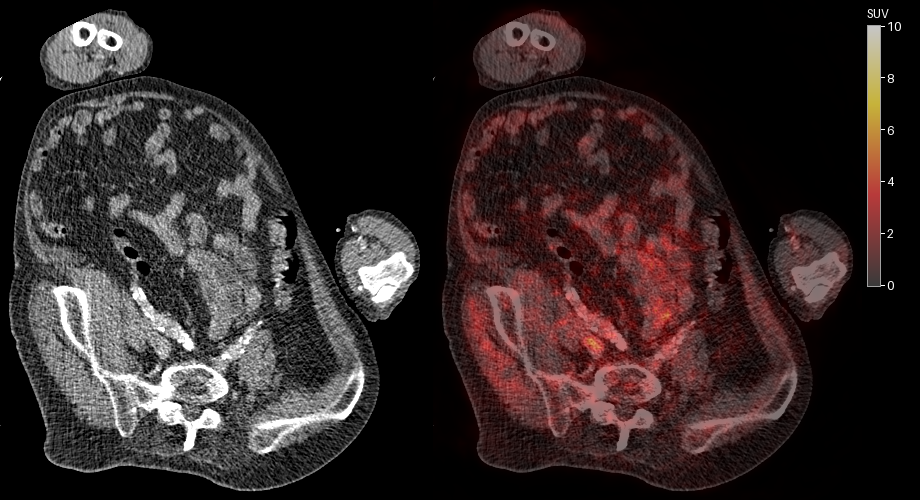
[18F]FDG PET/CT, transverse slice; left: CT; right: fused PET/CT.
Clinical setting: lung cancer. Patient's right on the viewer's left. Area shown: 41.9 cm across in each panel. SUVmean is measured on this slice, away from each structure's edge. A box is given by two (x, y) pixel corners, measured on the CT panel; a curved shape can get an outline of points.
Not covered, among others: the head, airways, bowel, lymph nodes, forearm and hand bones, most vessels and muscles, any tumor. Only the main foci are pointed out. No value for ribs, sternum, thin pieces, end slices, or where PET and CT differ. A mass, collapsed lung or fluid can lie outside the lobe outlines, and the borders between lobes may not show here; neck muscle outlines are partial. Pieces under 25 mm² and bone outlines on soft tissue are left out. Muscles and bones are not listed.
Pelvis.
Left iliac artery, outline (250, 325) (257, 326) (251, 340) (243, 348) (243, 352) (232, 360) (224, 358) (224, 351) (229, 345) (234, 344), SUVmean 2.6. Right iliac artery outline (133, 280) (154, 312) (169, 319) (186, 336) (174, 330) (153, 327) (150, 319) (144, 316) (141, 305) (133, 298) (130, 289): SUVmean 2.2. The left iliac vein is at (210, 357)-(229, 372). Right iliac vein (143, 319)-(169, 358): SUVmean 4.1.